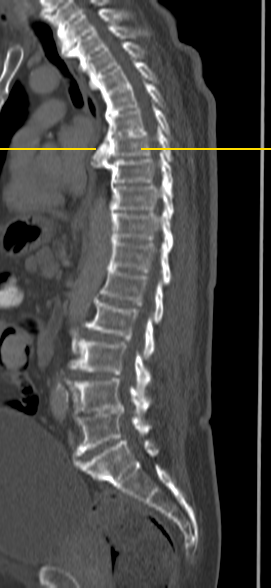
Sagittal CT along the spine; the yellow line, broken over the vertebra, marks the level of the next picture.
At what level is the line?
Level: T8.
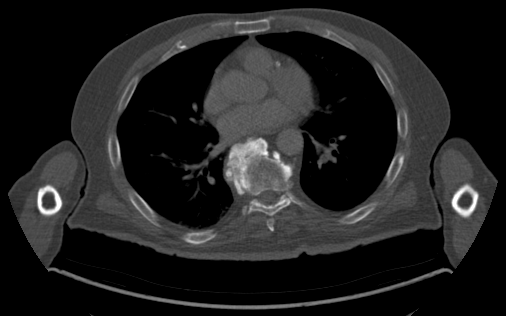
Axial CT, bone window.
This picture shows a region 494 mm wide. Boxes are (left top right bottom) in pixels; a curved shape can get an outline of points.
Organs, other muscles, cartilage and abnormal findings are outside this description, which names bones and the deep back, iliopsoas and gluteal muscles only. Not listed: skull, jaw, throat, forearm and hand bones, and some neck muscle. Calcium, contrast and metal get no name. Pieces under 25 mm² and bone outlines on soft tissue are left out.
Part of T7: (267 218 274 230). T8: (229 140 291 194) and (247 198 289 214). Left rib 4: (324 31 354 48). Left rib 5 at (375 64 394 94). Left rib 6: (398 112 406 137). Left rib 7 at (386 154 403 187). The left rib 8 is at (338 205 374 224). Left rib 9: (288 189 306 208). Right rib 4: (161 41 186 60). Right rib 5: (118 77 137 111). Right rib 6 at (109 137 120 168). Right rib 7: outline 132,192 135,192 145,201 154,212 160,227 153,224 135,207 130,199. Right rib 8 at (184 229 215 244). The sternum is at (234 18 270 33). The left humerus is at (451 184 478 218). The right humerus is at (36 185 61 217). Left paraspinal muscles: (278 209 315 230). Right paraspinal muscles at (233 214 265 234).